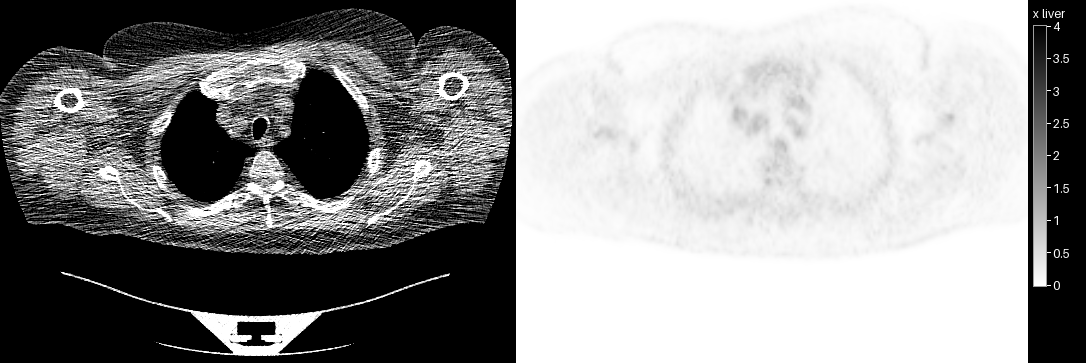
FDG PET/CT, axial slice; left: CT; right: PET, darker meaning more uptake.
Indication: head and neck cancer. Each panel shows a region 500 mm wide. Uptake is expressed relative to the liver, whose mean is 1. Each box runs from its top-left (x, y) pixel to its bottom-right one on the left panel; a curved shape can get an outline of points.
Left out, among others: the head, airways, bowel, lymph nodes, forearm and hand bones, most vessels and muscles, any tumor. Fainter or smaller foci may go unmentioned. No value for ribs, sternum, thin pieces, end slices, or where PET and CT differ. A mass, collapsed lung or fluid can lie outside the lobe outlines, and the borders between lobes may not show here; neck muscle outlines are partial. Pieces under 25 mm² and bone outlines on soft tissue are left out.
Chest.
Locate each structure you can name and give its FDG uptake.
The upper lobe of the left lung is at (275, 76) to (364, 196), about 0.2 x liver. Upper lobe of the right lung (163, 96) to (249, 199): about 0.2 x liver. Left paraspinal muscles (272, 200) to (304, 224): about 0.4 x liver. Right paraspinal muscles, (229, 198) to (262, 225), about 0.4 x liver. Left humerus, (438, 72) to (468, 100), about 0.2 x liver. Right humerus, (54, 88) to (84, 112), about 0.2 x liver. Left scapula outline (417, 160) (427, 161) (430, 164) (430, 170) (427, 174) (418, 178) (408, 196) (403, 200) (411, 188) (413, 167) and (368, 215) to (378, 223): about 0.4 x liver. The right scapula is at outline (108, 165) (117, 171) (123, 191) (139, 207) (125, 197) (116, 181) (105, 179) (99, 174) (99, 170) and (153, 209) to (169, 219). Sternum: (223, 57) to (288, 88). Vertebrae (parts of two levels) (249, 151) to (282, 176) and (272, 181) to (282, 188) and (248, 183) to (258, 188) and (251, 189) to (269, 210) and (280, 191) to (298, 202) and (234, 192) to (249, 206): about 0.6 x liver. Right ribs at (201, 75) to (215, 97) and (154, 112) to (170, 133) and (154, 166) to (166, 187) and outline (230, 195) (234, 195) (234, 197) (227, 207) (207, 215) (190, 213) (191, 208) (198, 210) (210, 207). Left ribs at outline (336, 70) (356, 87) (365, 101) (365, 109) (360, 107) (359, 102) (347, 90) and (367, 149) to (378, 172) and (299, 194) to (346, 211).